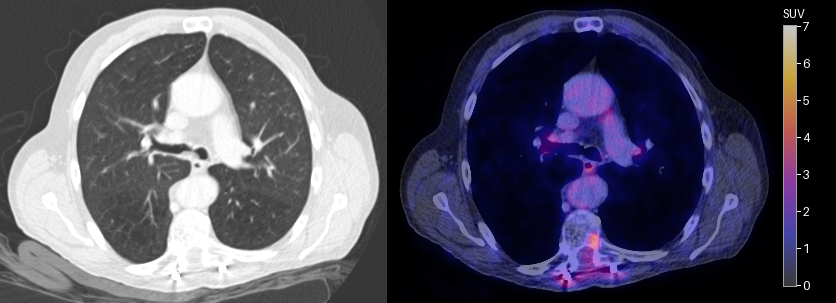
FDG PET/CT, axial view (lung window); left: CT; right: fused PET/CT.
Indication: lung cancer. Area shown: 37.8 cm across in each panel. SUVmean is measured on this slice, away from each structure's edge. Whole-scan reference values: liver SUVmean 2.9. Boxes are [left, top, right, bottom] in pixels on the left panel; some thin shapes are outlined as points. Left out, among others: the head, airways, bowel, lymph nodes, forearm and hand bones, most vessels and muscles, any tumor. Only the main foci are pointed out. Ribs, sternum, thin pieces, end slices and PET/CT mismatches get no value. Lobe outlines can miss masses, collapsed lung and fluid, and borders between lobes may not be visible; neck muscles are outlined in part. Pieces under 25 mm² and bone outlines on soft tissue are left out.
Thoracic level.
Anatomy and uptake:
- Left lower lobe: [209, 163, 302, 249]; SUVmean about 0.4, well below the liver
- Right lower lobe: [86, 158, 189, 263]; SUVmean about 0.4, well below the liver
- Left upper lobe: [207, 33, 311, 206]; SUVmean about 0.5, well below the liver
- Right upper lobe: [77, 32, 206, 202]; SUVmean about 0.5, well below the liver
- Aorta: [172, 75, 220, 116] and [177, 175, 217, 206]; SUVmean about 1.8, below the liver
- Pulmonary artery: [212, 117, 240, 163] and [167, 133, 182, 140]; SUVmean about 1.8, below the liver
- Left scapula: outline 337,194 342,194 346,198 345,205 331,214 322,238 303,257 299,258 299,255 311,246 323,232 327,216
- Right scapula: outline 47,193 55,196 60,212 71,223 75,231 82,237 90,238 92,244 74,235 58,212 43,203 42,198
- Sternum: [183, 17, 211, 32]
- Vertebrae (parts of two levels): [170, 212, 214, 268] and [209, 255, 234, 264] and [161, 258, 184, 274] and [188, 262, 207, 267]; SUVmean about 2.2
- Right ribs: [101, 44, 128, 68] and [74, 93, 85, 119] and [70, 161, 79, 189] and [87, 223, 105, 249] and outline 169,244 174,249 174,255 163,260 150,273 134,273 127,269 127,267 149,263 162,257 167,252
- Left ribs: [291, 77, 310, 109] and [311, 123, 319, 148] and [312, 167, 320, 192] and [289, 217, 306, 242] and outline 211,240 234,250 270,250 276,253 257,260 229,258 214,250 210,244